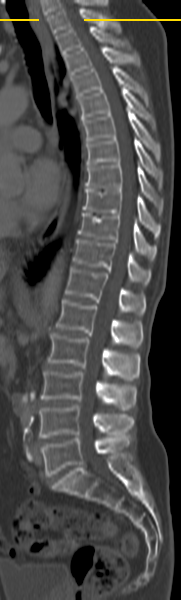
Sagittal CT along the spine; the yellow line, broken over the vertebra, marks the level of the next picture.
The line crosses the T1 vertebral body.
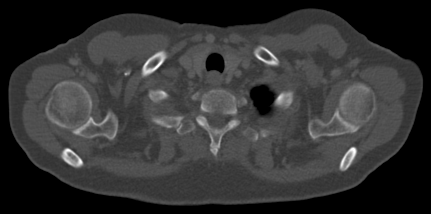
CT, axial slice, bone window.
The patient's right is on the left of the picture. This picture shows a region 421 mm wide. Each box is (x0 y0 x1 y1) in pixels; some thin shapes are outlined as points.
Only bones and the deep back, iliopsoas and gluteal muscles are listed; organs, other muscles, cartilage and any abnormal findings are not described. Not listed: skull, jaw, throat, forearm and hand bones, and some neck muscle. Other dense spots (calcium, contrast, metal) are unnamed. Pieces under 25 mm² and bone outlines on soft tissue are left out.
Structures:
T1 vertebra: (201 90 237 115) and outline 198,116 206,119 208,124 215,128 221,128 233,119 238,121 238,124 223,133 215,154 210,151 212,139 209,132 196,121
Part of T2: (176 119 194 134) and (242 127 257 140)
Left 1st rib: (275 92 292 107)
Left 2nd rib: (257 130 269 135)
Right 1st rib: (149 90 168 101) and (193 93 199 99)
Right 2nd rib: (152 116 184 127)
Left clavicle: (253 46 278 65)
Right clavicle: (141 50 167 78)
Left humerus: (337 83 376 126)
Right humerus: (45 81 91 130)
Left scapula: (309 109 360 138) and (339 147 357 170)
Right scapula: (70 112 117 139) and (60 148 82 167)
Left deep back muscles: (222 133 249 160)
Right deep back muscles: (181 130 208 157)